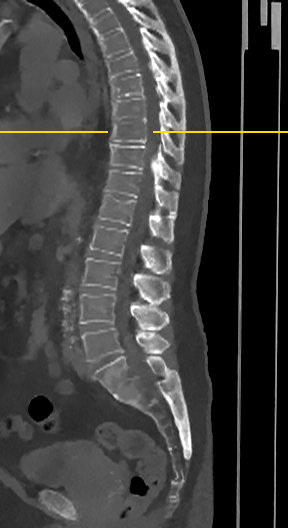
The yellow line on this side view shows where the following axial slice lies.
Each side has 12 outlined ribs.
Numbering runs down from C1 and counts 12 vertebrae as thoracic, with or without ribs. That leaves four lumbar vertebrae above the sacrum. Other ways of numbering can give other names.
Level: T9.
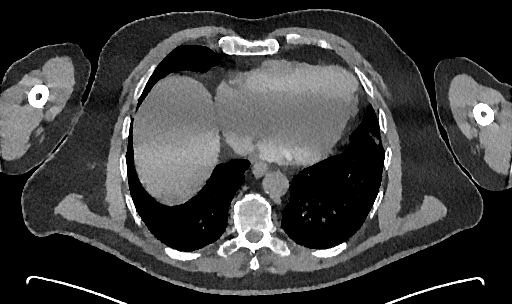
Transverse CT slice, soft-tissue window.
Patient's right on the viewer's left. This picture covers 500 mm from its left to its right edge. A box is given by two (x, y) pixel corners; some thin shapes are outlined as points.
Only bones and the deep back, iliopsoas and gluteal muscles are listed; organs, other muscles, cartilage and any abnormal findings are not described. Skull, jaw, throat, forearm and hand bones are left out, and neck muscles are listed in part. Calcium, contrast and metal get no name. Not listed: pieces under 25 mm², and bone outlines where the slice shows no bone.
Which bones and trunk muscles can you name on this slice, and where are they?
On this slice:
- Part of T8: (250, 259)-(258, 269)
- T9 vertebra: (218, 194)-(289, 256)
- Sternum: (232, 38)-(270, 54)
- Left humerus: (474, 102)-(495, 124)
- Right humerus: (27, 84)-(48, 107)
- Left deep back muscles: (260, 251)-(308, 272)
- Right deep back muscles: (203, 251)-(248, 273)
- Right ribs: (134, 66)-(153, 99) and (123, 117)-(130, 139) and (120, 157)-(126, 181) and (126, 197)-(140, 225) and (167, 248)-(201, 259)
- Left ribs: (355, 68)-(373, 98) and (380, 111)-(385, 133) and (385, 148)-(390, 170) and (369, 192)-(382, 219) and (310, 243)-(344, 256)